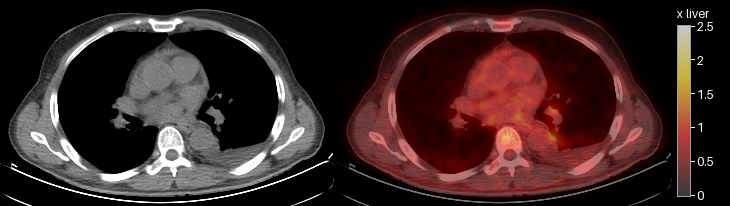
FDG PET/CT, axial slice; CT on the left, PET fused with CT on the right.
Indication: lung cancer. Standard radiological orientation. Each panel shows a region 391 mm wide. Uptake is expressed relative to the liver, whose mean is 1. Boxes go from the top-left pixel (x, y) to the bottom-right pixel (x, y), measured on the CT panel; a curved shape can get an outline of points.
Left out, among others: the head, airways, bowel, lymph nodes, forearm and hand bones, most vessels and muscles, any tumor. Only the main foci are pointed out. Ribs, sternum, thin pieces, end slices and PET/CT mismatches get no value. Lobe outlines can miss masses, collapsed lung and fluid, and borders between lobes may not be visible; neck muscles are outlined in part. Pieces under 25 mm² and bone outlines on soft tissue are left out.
The slice passes through the chest.
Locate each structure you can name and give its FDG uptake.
Structures:
- Left lower lobe: (223, 111) to (274, 142); mean uptake 0.3 times the liver's
- Right lower lobe: (65, 119) to (155, 166); mean uptake 0.3 times the liver's
- Right middle lobe: (77, 92) to (119, 119)
- Left upper lobe: (172, 31) to (277, 114); mean uptake 0.2 times the liver's
- Right upper lobe: (59, 32) to (165, 127); mean uptake 0.2 times the liver's
- Left atrium: (158, 105) to (175, 117)
- Aorta: (142, 60) to (171, 90) and (190, 128) to (212, 150); mean uptake 0.8 times the liver's
- Pulmonary artery: (171, 56) to (197, 84); mean uptake 0.8 times the liver's
- Left deep back muscles: (178, 167) to (209, 184); mean uptake 0.4 times the liver's
- Right deep back muscles: (138, 169) to (170, 186); mean uptake 0.5 times the liver's
- Left scapula: (272, 128) to (303, 153)
- Right scapula: (32, 132) to (68, 160)
- Sternum: (152, 20) to (175, 31)
- Vertebrae (parts of two levels): (147, 127) to (192, 174) and (171, 168) to (175, 175); mean uptake 1.2 times the liver's
- Right ribs: (66, 35) to (101, 63) and (51, 95) to (57, 125) and (61, 140) to (82, 166) and (102, 170) to (136, 180)
- Left ribs: (230, 34) to (259, 51) and (276, 78) to (284, 101) and (271, 116) to (283, 139) and outline (261, 153) (264, 154) (262, 159) (249, 170) (240, 174) (231, 172) (251, 161)